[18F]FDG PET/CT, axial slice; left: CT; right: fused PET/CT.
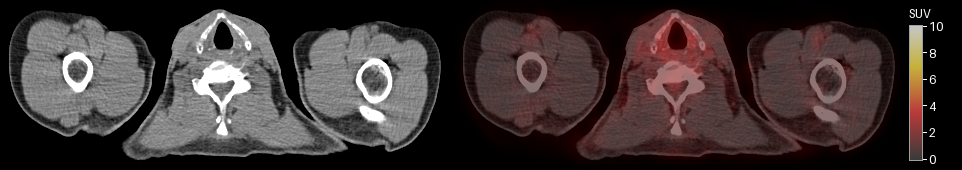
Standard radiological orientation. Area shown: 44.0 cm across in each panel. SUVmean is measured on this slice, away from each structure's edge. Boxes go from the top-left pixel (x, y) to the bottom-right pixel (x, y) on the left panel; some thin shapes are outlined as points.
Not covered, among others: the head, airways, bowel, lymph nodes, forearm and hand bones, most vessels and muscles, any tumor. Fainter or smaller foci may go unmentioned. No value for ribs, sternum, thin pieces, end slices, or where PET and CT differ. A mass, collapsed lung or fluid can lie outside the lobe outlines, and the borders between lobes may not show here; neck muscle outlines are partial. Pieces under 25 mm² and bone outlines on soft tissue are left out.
The slice passes through the middle of the neck.
On this slice:
Left deep back muscles (part): (232, 103) to (255, 131); SUVmean 0.7
Right deep back muscles (part): (190, 105) to (212, 128); SUVmean 0.8
Left humerus: (356, 58) to (391, 103); SUVmean 0.7
Right humerus: (63, 52) to (92, 92); SUVmean 0.8
Left scapula: (359, 106) to (385, 122)
Cervical vertebrae (parts of three levels): (210, 62) to (220, 67) and (192, 66) to (249, 108) and (218, 123) to (226, 133); SUVmean 1.6